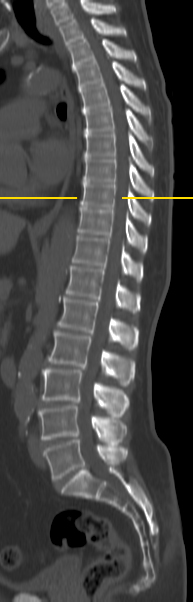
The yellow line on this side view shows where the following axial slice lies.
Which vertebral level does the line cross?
The line crosses the T9 vertebral body.
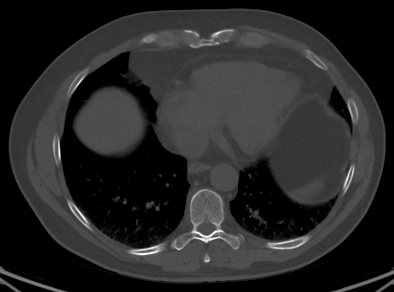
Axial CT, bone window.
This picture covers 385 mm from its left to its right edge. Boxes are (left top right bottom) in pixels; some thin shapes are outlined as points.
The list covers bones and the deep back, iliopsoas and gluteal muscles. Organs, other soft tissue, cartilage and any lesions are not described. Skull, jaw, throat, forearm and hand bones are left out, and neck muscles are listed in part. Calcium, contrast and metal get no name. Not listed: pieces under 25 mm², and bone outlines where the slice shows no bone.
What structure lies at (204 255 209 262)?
Part of T8.
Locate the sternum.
At (194 37 218 47).
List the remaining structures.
Right deep back muscles: (160 243 201 266)
Left 6th rib: (307 51 327 70)
T9 vertebra: (174 189 239 250)
Left deep back muscles: (211 243 263 265)
Right 6th rib: (66 70 85 99)
Right 7th rib: (53 137 60 167)
Right 8th rib: (68 202 92 231)
Right 9th rib: (127 242 167 255)
Left 9th rib: (264 235 310 249)
Left 8th rib: (342 166 353 195)
Left 7th rib: (348 100 357 125)